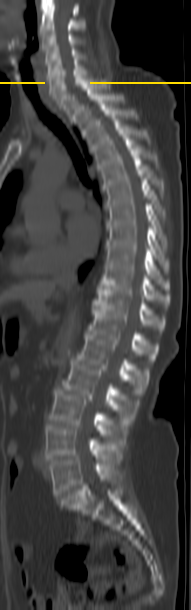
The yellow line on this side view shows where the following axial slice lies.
The slice is at C6.
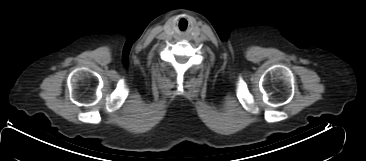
Transverse CT slice, soft-tissue window.
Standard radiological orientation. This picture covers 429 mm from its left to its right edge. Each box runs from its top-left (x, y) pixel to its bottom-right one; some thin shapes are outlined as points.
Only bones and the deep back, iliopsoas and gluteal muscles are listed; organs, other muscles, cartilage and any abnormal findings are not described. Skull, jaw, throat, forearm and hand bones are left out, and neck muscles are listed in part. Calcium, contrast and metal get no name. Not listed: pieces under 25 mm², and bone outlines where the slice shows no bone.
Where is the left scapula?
At (265, 105) to (285, 121).
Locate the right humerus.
At (67, 68) to (102, 106).
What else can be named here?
Part of C7: outline (164, 50) (170, 53) (179, 65) (186, 64) (193, 56) (202, 57) (199, 62) (189, 65) (183, 71) (181, 91) (178, 90) (178, 74) (175, 66) (161, 57) (160, 53)
Right deep back muscles (part): (157, 75) to (172, 94)
Left humerus: (259, 65) to (293, 107)
Left deep back muscles (part): (185, 77) to (198, 93)
Right clavicle: (106, 81) to (126, 110)
Left clavicle: (238, 80) to (257, 110)
C6 vertebra: (165, 41) to (201, 56)
Right scapula: (79, 102) to (99, 122)